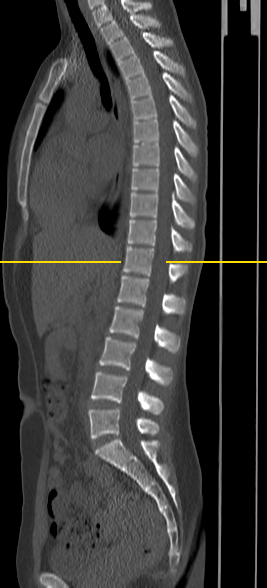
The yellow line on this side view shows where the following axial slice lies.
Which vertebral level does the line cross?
The line runs through the body of T12.
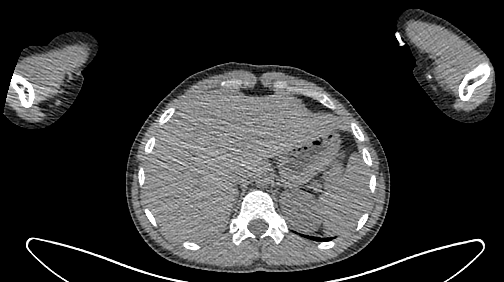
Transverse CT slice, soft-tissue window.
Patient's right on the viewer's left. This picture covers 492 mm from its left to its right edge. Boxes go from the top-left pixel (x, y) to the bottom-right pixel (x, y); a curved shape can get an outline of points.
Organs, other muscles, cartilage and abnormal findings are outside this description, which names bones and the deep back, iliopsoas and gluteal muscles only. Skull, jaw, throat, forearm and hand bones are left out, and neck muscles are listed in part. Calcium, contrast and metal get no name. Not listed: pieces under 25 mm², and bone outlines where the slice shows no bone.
Structures:
- T12 vertebra: (234, 191) to (282, 244)
- Left 6th rib: (321, 96) to (333, 107)
- Left 7th rib: (352, 123) to (362, 139)
- Left 8th rib: (363, 150) to (370, 164)
- Left 9th rib: (371, 176) to (374, 192)
- Left 10th rib: (357, 214) to (367, 229)
- Left 11th rib: (318, 242) to (333, 249)
- Left 12th rib: (278, 219) to (287, 231)
- Right 7th rib: (160, 108) to (173, 122)
- Right 8th rib: (146, 137) to (154, 152)
- Right 9th rib: (138, 168) to (143, 184)
- Right 10th rib: (146, 210) to (156, 224)
- Right 11th rib: (184, 244) to (199, 249)
- Right 12th rib: (230, 219) to (238, 232)
- Left humerus: (459, 62) to (489, 100)
- Right humerus: (11, 74) to (34, 107)
- Left deep back muscles: (263, 239) to (317, 263)
- Right deep back muscles: (203, 240) to (254, 263)